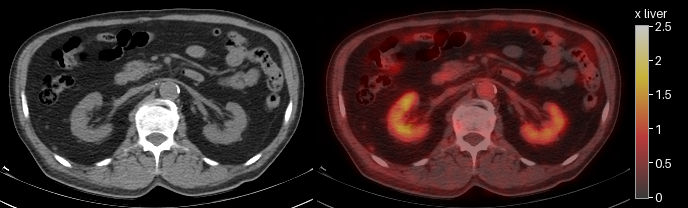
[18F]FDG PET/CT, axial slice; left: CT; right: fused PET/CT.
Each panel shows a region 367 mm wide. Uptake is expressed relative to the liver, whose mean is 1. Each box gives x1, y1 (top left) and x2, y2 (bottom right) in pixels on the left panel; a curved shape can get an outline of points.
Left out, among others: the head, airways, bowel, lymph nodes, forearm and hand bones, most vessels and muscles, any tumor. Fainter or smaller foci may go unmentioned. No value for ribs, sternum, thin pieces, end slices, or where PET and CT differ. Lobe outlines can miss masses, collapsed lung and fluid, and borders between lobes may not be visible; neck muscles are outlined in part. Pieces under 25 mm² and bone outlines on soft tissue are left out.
The slice passes through the abdomen.
[{"structure": "left kidney", "location": "x1=203 y1=102 x2=246 y2=143", "uptake": "mean uptake 1.1 times the liver's"}, {"structure": "right kidney", "location": "x1=71 y1=91 x2=112 y2=142", "uptake": "mean uptake 1.2 times the liver's"}, {"structure": "pancreas", "location": "x1=124 y1=61 x2=155 y2=79", "uptake": "mean uptake 0.5 times the liver's"}, {"structure": "aorta", "location": "x1=159 y1=79 x2=178 y2=98", "uptake": "mean uptake 0.8 times the liver's"}, {"structure": "inferior vena cava", "location": "x1=128 y1=86 x2=143 y2=94"}, {"structure": "left deep back muscles", "location": "x1=162 y1=152 x2=224 y2=185", "uptake": "mean uptake 0.3 times the liver's"}, {"structure": "right deep back muscles", "location": "x1=90 y1=154 x2=153 y2=186", "uptake": "mean uptake 0.3 times the liver's"}, {"structure": "left psoas", "location": "x1=180 y1=126 x2=183 y2=135"}, {"structure": "right psoas", "location": "x1=128 y1=125 x2=134 y2=135"}, {"structure": "vertebra", "location": "x1=136 y1=107 x2=177 y2=164", "uptake": "mean uptake 0.5 times the liver's"}, {"structure": "right ribs", "location": "x1=21 y1=94 x2=27 y2=115 and x1=55 y1=155 x2=69 y2=166 and x1=96 y1=159 x2=109 y2=165"}, {"structure": "left ribs", "location": "x1=285 y1=102 x2=291 y2=120 and x1=246 y1=154 x2=260 y2=164 and x1=204 y1=159 x2=217 y2=164"}]